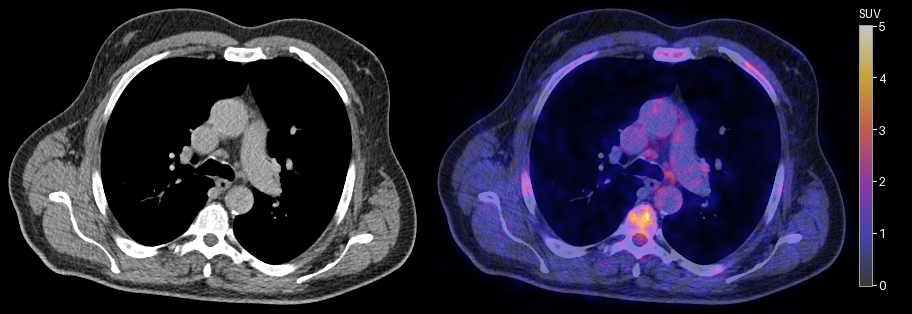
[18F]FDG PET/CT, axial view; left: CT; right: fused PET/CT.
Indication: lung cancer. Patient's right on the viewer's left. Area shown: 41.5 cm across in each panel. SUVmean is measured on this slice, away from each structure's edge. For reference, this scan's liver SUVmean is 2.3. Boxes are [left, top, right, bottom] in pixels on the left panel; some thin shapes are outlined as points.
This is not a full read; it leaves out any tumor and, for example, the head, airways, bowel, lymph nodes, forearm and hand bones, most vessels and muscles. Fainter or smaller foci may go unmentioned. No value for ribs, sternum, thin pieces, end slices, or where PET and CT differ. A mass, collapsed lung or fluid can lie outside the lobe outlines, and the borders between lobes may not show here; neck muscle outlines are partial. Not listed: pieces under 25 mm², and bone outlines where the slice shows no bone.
Thoracic level.
Left lower lobe [235, 190, 335, 263]: SUVmean about 0.4, well below the liver. Right lower lobe, outline 210,180 212,185 206,190 203,205 183,233 174,239 144,245 134,240 122,226 153,226 165,214 189,206, SUVmean about 0.4, well below the liver. The left upper lobe is at [244, 58, 351, 205], SUVmean about 0.3, well below the liver. Right upper lobe, [102, 58, 246, 225], SUVmean about 0.3, well below the liver. Aorta, [210, 98, 247, 137] and [225, 186, 254, 214], SUVmean about 1.4, below the liver. Pulmonary artery [242, 120, 277, 191]: SUVmean about 1.3, below the liver. The left deep back muscles are at [213, 257, 247, 281], SUVmean about 0.8. Right deep back muscles [166, 252, 203, 276]: SUVmean about 1.0. Left scapula: outline 361,234 370,234 372,238 367,242 352,243 334,265 298,282 299,278 316,273 338,259 349,240. Right scapula at outline 59,191 69,198 78,230 106,251 118,271 112,270 110,259 103,249 78,234 73,226 68,207 63,202 50,198 50,194. The sternum is at [224, 47, 261, 61]. Vertebrae (parts of two levels), outline 211,204 218,204 226,212 227,228 223,239 237,250 241,262 235,262 226,253 207,257 197,248 188,249 183,254 176,253 176,247 196,239 196,220 and [204, 263, 209, 276], SUVmean about 2.8. Right ribs: outline 164,53 166,54 145,66 126,84 109,114 105,116 111,95 124,75 144,61 and [93, 173, 106, 214] and [185, 227, 193, 235] and [118, 238, 164, 257]. Left ribs at outline 308,55 340,83 346,93 347,102 344,102 338,90 323,74 305,62 304,59 and [336, 166, 354, 223] and [227, 230, 235, 243] and outline 242,249 270,266 289,264 294,268 283,274 265,273 242,258 240,254.